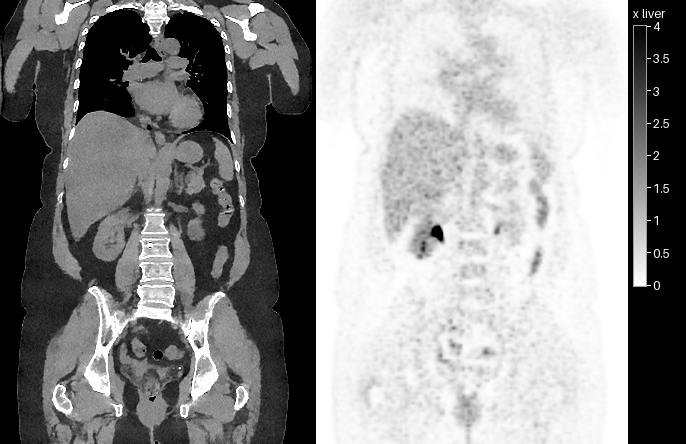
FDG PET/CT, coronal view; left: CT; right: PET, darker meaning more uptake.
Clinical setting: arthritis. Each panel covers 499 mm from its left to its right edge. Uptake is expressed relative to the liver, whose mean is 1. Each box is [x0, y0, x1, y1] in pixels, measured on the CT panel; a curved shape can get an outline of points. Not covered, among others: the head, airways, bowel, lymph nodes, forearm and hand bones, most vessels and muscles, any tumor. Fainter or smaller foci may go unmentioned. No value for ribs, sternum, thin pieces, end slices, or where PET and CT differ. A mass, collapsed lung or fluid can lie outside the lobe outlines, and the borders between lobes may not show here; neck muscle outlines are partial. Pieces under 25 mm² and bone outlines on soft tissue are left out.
The plane lies in the middle of the trunk.
[{"structure": "left adrenal", "location": "[174, 170, 181, 187]"}, {"structure": "right adrenal", "location": "[132, 183, 139, 193]"}, {"structure": "left kidney", "location": "[188, 218, 203, 238] and [193, 201, 204, 213]"}, {"structure": "right kidney", "location": "[93, 209, 127, 260]", "uptake": "about 1.8 x liver"}, {"structure": "liver", "location": "[65, 110, 155, 239]", "uptake": "mean uptake on this slice 1.0 times the whole liver's mean"}, {"structure": "lower lobe of the left lung", "location": "[191, 86, 231, 139] and [184, 130, 189, 132]", "uptake": "about 0.3 x liver"}, {"structure": "lower lobe of the right lung", "location": "[76, 90, 132, 122]", "uptake": "about 0.2 x liver"}, {"structure": "middle lobe of the right lung", "location": "[79, 70, 126, 95]", "uptake": "about 0.3 x liver"}, {"structure": "upper lobe of the left lung", "location": "[165, 11, 226, 93]", "uptake": "about 0.2 x liver"}, {"structure": "upper lobe of the right lung", "location": "[79, 9, 150, 73]", "uptake": "about 0.2 x liver"}, {"structure": "pancreas", "location": "[186, 169, 204, 193]", "uptake": "about 0.8 x liver"}, {"structure": "spleen", "location": "[214, 138, 233, 179]", "uptake": "about 0.9 x liver"}, {"structure": "stomach with its contents", "location": "[173, 140, 202, 163]", "uptake": "about 0.9 x liver"}, {"structure": "heart muscle", "location": "[169, 95, 201, 128]", "uptake": "about 0.8 x liver"}, {"structure": "left atrium", "location": "[135, 79, 180, 113]", "uptake": "about 1.0 x liver"}, {"structure": "left ventricle", "location": "[173, 101, 190, 118]"}, {"structure": "aorta", "location": "[154, 146, 170, 204] and [164, 39, 179, 53]", "uptake": "about 0.8 x liver"}, {"structure": "IVC", "location": "[136, 115, 148, 144] and [136, 156, 148, 182]", "uptake": "about 1.2 x liver"}, {"structure": "portal or splenic vein", "location": "[184, 173, 190, 182]"}, {"structure": "pulmonary artery", "location": "[124, 63, 161, 79] and [167, 56, 182, 67]", "uptake": "about 0.9 x liver"}, {"structure": "left gluteus maximus", "location": "[250, 350, 258, 394] and [235, 414, 253, 443]", "uptake": "about 0.2 x liver"}, {"structure": "right gluteus maximus", "location": "[47, 413, 67, 443] and [46, 336, 58, 375]", "uptake": "about 0.2 x liver"}, {"structure": "left gluteus medius", "location": "[211, 298, 250, 383]", "uptake": "about 0.3 x liver"}, {"structure": "right gluteus medius", "location": "[51, 294, 95, 383]", "uptake": "about 0.3 x liver"}, {"structure": "left gluteus minimus", "location": "outline 213,349 225,366 229,380 222,378 218,365 214,360", "uptake": "about 0.3 x liver"}, {"structure": "right gluteus minimus", "location": "outline 93,340 92,353 81,375 76,379 70,380 77,365 88,353 90,343"}, {"structure": "left psoas muscle", "location": "[171, 226, 193, 304]", "uptake": "about 0.3 x liver"}, {"structure": "left iliopsoas muscle", "location": "[193, 300, 205, 318]"}, {"structure": "right psoas muscle", "location": "[116, 230, 139, 290]", "uptake": "about 0.2 x liver"}, {"structure": "right iliacus muscle", "location": "[104, 293, 111, 304]"}, {"structure": "left iliac bone and acetabulum", "location": "[188, 291, 224, 398]", "uptake": "about 0.4 x liver"}, {"structure": "left ischiopubic ramus and ischium", "location": "[178, 404, 187, 417]"}, {"structure": "right iliac bone and acetabulum", "location": "[84, 286, 117, 395]", "uptake": "about 0.4 x liver"}, {"structure": "right ischiopubic ramus and ischium", "location": "[113, 404, 121, 415]"}, {"structure": "sacrum", "location": "[130, 305, 173, 322] and [115, 313, 128, 330] and [183, 320, 187, 329]", "uptake": "about 0.5 x liver"}, {"structure": "left femur", "location": "[235, 385, 248, 409]", "uptake": "about 0.2 x liver"}, {"structure": "right femur", "location": "[52, 384, 71, 414]", "uptake": "about 0.2 x liver"}, {"structure": "left scapula", "location": "outline 229,16 232,18 247,18 248,27 253,33 256,33 256,38 246,39 243,28 and [249, 3, 263, 13]", "uptake": "about 0.3 x liver"}, {"structure": "right scapula", "location": "outline 65,0 69,3 84,0 69,10 64,22 57,23 55,14 63,9", "uptake": "about 0.5 x liver"}, {"structure": "vertebrae (parts of 8 levels)", "location": "[149, 0, 162, 4] and [144, 3, 166, 19] and [147, 20, 162, 33] and [150, 209, 158, 210] and [141, 214, 166, 233] and [139, 238, 170, 259] and [140, 263, 172, 282] and [136, 285, 173, 307]", "uptake": "about 0.6 x liver"}, {"structure": "right ribs", "location": "[105, 3, 142, 12] and [89, 16, 97, 22] and [82, 29, 86, 34] and [79, 43, 83, 50] and [76, 59, 81, 67] and [74, 79, 79, 89] and [73, 101, 76, 112] and [68, 129, 73, 139] and [63, 159, 67, 169] and [58, 193, 62, 203]"}, {"structure": "left ribs", "location": "[170, 4, 201, 14] and [165, 18, 168, 22] and [211, 19, 218, 25] and [221, 31, 226, 39] and [225, 45, 229, 53] and [227, 61, 231, 70] and [227, 83, 231, 93] and [227, 105, 229, 117] and [230, 133, 234, 143] and [235, 161, 239, 172] and [240, 196, 243, 207]"}]
Increased uptake in or close to the left kidney lies at [179, 228, 182, 233]; up to 2.5 x liver. On PET there is increased uptake at [104, 230, 109, 233], [104, 240, 109, 252] and [111, 225, 126, 242], in or next to the right kidney (highest among them: peak above the display maximum of 4 x liver).